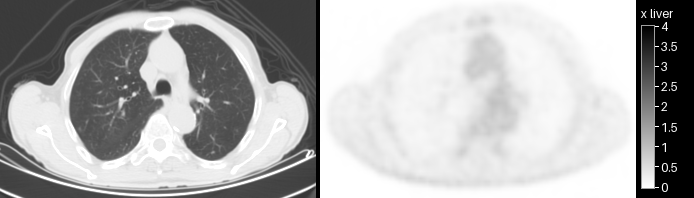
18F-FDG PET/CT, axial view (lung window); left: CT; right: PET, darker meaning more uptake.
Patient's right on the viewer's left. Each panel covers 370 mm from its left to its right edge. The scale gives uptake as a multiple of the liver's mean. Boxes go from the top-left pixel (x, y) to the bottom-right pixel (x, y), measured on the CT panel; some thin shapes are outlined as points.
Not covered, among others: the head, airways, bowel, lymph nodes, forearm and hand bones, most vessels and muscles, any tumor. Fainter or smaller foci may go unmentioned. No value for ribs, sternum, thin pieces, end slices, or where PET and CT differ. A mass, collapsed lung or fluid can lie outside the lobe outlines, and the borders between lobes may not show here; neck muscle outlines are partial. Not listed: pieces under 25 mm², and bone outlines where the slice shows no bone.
Chest.
The right lower lobe is at outline (161, 100) (161, 106) (148, 117) (137, 144) (129, 152) (106, 161) (90, 153) (114, 140), mean uptake 0.2 times the liver's. Left upper lobe, (169, 25) to (255, 159), mean uptake 0.2 times the liver's. The right upper lobe is at (69, 28) to (160, 152), mean uptake 0.2 times the liver's. Aorta (151, 39) to (183, 71) and (169, 103) to (194, 132): mean uptake 0.7 times the liver's. The left deep back muscles are at (164, 158) to (189, 173), mean uptake 0.3 times the liver's. Right deep back muscles, (133, 158) to (155, 173), mean uptake 0.3 times the liver's. Left scapula at outline (277, 119) (284, 120) (284, 125) (271, 135) (261, 150) (232, 173) (231, 170) (236, 165) (248, 159) (266, 142). Right scapula: outline (45, 125) (49, 128) (52, 141) (58, 151) (70, 161) (88, 170) (95, 177) (89, 178) (83, 169) (69, 162) (57, 152) (51, 139) (37, 130) (39, 127). Sternum: (144, 17) to (173, 29). Vertebra, (132, 115) to (187, 164), mean uptake 0.7 times the liver's. The right ribs are at (64, 69) to (77, 99) and (66, 120) to (75, 140) and outline (142, 134) (144, 141) (135, 150) (134, 155) (130, 159) (128, 158) (124, 163) (116, 167) (104, 167) (105, 163) (130, 154) (138, 145) and (77, 148) to (90, 162). Left ribs at (236, 51) to (253, 80) and (253, 100) to (260, 120) and (239, 132) to (253, 150) and (198, 159) to (223, 168).